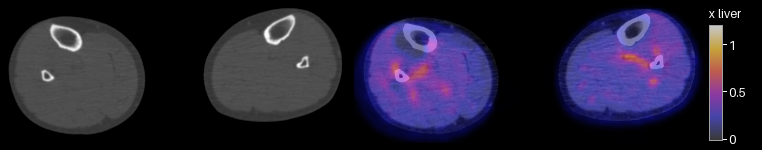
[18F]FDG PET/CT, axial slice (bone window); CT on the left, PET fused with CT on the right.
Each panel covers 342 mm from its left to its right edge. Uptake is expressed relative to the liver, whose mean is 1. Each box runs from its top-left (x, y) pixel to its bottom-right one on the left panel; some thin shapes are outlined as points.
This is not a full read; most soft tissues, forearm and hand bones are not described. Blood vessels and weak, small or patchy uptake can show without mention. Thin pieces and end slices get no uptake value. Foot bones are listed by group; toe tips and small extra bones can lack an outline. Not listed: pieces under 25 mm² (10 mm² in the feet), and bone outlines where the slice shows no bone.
Lower legs.
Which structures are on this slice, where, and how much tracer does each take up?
Left fibula at (296, 55) to (309, 68). Right fibula: (41, 69) to (53, 81). Left tibia (263, 14) to (295, 45): mean uptake 0.1 times the liver's. The right tibia is at (49, 24) to (82, 52), mean uptake 0.2 times the liver's.